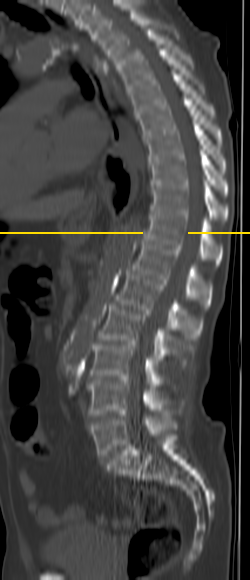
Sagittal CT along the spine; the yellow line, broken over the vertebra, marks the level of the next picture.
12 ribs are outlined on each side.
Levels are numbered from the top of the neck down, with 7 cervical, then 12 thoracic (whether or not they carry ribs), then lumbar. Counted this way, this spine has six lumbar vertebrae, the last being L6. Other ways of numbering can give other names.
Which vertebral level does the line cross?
The line runs through the body of T12.
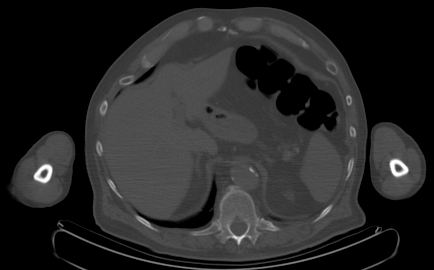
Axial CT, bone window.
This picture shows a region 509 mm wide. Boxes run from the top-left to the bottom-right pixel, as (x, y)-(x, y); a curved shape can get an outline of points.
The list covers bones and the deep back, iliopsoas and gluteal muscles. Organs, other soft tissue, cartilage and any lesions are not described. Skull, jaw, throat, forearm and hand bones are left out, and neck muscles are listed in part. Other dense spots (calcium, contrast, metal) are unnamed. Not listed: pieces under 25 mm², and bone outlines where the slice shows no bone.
T12 vertebra at (217, 190)-(258, 243). Left 7th rib: (326, 61)-(337, 74). The left 8th rib is at (347, 96)-(350, 104). Left 9th rib at (350, 127)-(355, 136). The left 10th rib is at (346, 159)-(353, 179). Left 11th rib at (315, 205)-(332, 221). The left 12th rib is at (258, 218)-(279, 230). The right 7th rib is at (119, 76)-(132, 85). Right 8th rib at (100, 101)-(106, 115). The right 9th rib is at (96, 141)-(101, 155). The right 10th rib is at (107, 179)-(119, 196). Right 11th rib: (135, 216)-(156, 231). Right 12th rib: (190, 221)-(218, 234). The left humerus is at (389, 158)-(407, 177). The right humerus is at (34, 163)-(52, 183). The left deep back muscles are at (245, 229)-(302, 252). Right deep back muscles at (171, 237)-(234, 253).